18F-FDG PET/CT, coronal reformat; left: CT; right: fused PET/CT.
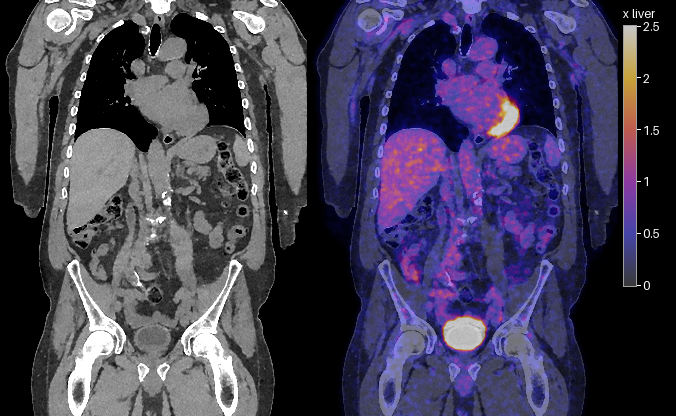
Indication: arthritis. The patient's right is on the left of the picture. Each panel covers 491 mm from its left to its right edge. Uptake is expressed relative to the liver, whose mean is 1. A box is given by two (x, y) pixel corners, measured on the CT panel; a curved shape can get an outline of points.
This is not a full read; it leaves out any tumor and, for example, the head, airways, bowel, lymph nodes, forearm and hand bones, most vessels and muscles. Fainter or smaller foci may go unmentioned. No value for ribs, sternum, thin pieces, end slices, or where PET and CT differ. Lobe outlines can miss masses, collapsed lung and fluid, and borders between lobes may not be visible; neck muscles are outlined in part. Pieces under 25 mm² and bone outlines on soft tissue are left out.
The plane lies in the middle of the trunk.
| Structure | Location | Uptake |
|---|---|---|
| left adrenal gland | (175, 162)-(188, 178) | - |
| urinary bladder | (134, 321)-(169, 349) | peak above 2.5 times the liver's mean, the top of the scale |
| liver | (65, 127)-(134, 229) | mean uptake on this slice 1.0 times the whole liver's mean |
| left lower lobe | outline (210, 120) (228, 120) (233, 121) (237, 125) (243, 125) (244, 134) (232, 124) (208, 124) | - |
| right lower lobe | (75, 109)-(155, 150) | mean uptake 0.2 times the liver's |
| right middle lobe | (77, 90)-(135, 121) | mean uptake 0.2 times the liver's |
| left upper lobe | (170, 12)-(243, 124) | mean uptake 0.2 times the liver's |
| right upper lobe | (81, 20)-(143, 94) | mean uptake 0.1 times the liver's |
| pancreas | (193, 166)-(209, 176) | mean uptake 0.6 times the liver's |
| spleen | (233, 135)-(249, 165) | mean uptake 0.7 times the liver's |
| stomach | (175, 135)-(216, 161) | mean uptake 0.9 times the liver's |
| myocardium | (176, 104)-(208, 134) | above 2.5 times the liver's mean, the top of the scale |
| left atrium | (142, 86)-(189, 126) | mean uptake 0.8 times the liver's |
| left ventricle | (179, 109)-(196, 126) | - |
| aorta | (147, 137)-(169, 200) and (159, 37)-(186, 58) | mean uptake 0.8 times the liver's |
| left iliac artery | (139, 271)-(154, 279) and (182, 309)-(188, 316) | - |
| right iliac artery | (125, 265)-(140, 285) and (115, 289)-(122, 295) | mean uptake 0.8 times the liver's |
| left common iliac vein | (139, 257)-(149, 270) | - |
| left external iliac vein | (179, 315)-(188, 325) | - |
| right common iliac vein | (131, 252)-(140, 265) | - |
| right iliac vein | (115, 302)-(120, 311) | - |
| inferior vena cava | (128, 159)-(141, 206) and (136, 220)-(146, 249) | - |
| portal and splenic vein | (187, 166)-(193, 173) | - |
| pulmonary artery | (134, 75)-(165, 91) and (166, 62)-(184, 76) | mean uptake 0.8 times the liver's |
| left gluteus medius | (234, 274)-(252, 339) | mean uptake 0.2 times the liver's |
| right gluteus medius | (52, 277)-(72, 344) | mean uptake 0.2 times the liver's |
| left gluteus minimus | (221, 294)-(235, 341) | mean uptake 0.2 times the liver's |
| right gluteus minimus | (70, 284)-(84, 340) | mean uptake 0.3 times the liver's |
| left iliopsoas | outline (175, 227) (183, 232) (189, 240) (191, 245) (189, 263) (196, 277) (196, 284) (201, 289) (210, 285) (221, 273) (223, 266) (227, 266) (227, 276) (222, 290) (207, 309) (194, 320) (190, 320) (186, 314) (184, 305) (185, 292) (178, 273) (178, 267) (176, 266) (176, 255) (173, 246) | mean uptake 0.3 times the liver's |
| right iliopsoas | outline (129, 234) (131, 236) (130, 256) (114, 289) (114, 311) (111, 318) (108, 318) (85, 288) (81, 275) (81, 266) (96, 284) (110, 285) (117, 255) | mean uptake 0.2 times the liver's |
| left ilium and acetabulum | outline (233, 259) (241, 266) (225, 297) (216, 322) (215, 333) (212, 333) (212, 335) (202, 334) (196, 339) (190, 340) (189, 355) (187, 355) (181, 348) (181, 336) (192, 322) (199, 319) (209, 309) (221, 293) (228, 276) (230, 261) | mean uptake 0.4 times the liver's |
| left pubic bone | (157, 362)-(168, 380) | mean uptake 0.5 times the liver's |
| right ilium and acetabulum | outline (75, 259) (79, 267) (81, 283) (87, 294) (98, 309) (102, 311) (102, 314) (116, 322) (123, 331) (125, 344) (118, 353) (115, 353) (115, 345) (117, 344) (109, 336) (102, 333) (92, 333) (89, 330) (87, 311) (84, 309) (81, 296) (68, 271) (68, 264) | mean uptake 0.4 times the liver's |
| right pubic bone | (137, 362)-(149, 381) | mean uptake 0.4 times the liver's |
| right clavicle | (70, 0)-(94, 5) | - |
| left femur | (193, 334)-(237, 415) | mean uptake 0.2 times the liver's |
| right femur | (68, 331)-(113, 415) | mean uptake 0.2 times the liver's |
| right humerus | (47, 7)-(70, 30) | mean uptake 0.2 times the liver's |
| left scapula | (233, 9)-(264, 31) and (261, 0)-(275, 4) | mean uptake 0.3 times the liver's |
| right scapula | (63, 4)-(91, 34) and (45, 0)-(57, 1) | mean uptake 0.4 times the liver's |
| vertebrae (parts of three levels) | (145, 0)-(172, 9) and (154, 10)-(165, 13) and (156, 217)-(163, 223) | mean uptake 0.6 times the liver's |
| right ribs | (113, 20)-(122, 28) and (96, 34)-(103, 41) and (85, 55)-(90, 61) and (80, 74)-(86, 80) and (74, 91)-(80, 96) and (70, 107)-(76, 115) and (70, 124)-(74, 134) and (67, 146)-(70, 156) and (64, 167)-(67, 176) and (62, 187)-(66, 198) | - |
| left ribs | (195, 12)-(207, 19) and (214, 26)-(222, 31) and (229, 46)-(235, 53) and (234, 64)-(239, 70) and (237, 81)-(243, 88) and (242, 99)-(247, 108) and (244, 117)-(250, 130) and (247, 139)-(252, 151) and (251, 161)-(255, 173) and (251, 184)-(255, 194) | - |